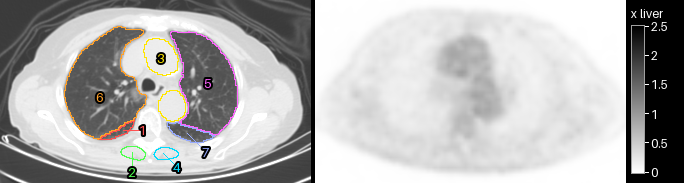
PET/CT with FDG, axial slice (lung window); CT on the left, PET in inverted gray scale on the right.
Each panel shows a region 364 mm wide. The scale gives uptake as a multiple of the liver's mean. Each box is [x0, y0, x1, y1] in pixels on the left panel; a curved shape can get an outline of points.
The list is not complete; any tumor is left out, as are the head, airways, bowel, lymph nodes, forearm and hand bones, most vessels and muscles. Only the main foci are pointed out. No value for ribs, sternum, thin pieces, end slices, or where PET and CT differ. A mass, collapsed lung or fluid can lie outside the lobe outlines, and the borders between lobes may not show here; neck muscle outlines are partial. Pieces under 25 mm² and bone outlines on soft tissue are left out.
The slice passes through the chest.
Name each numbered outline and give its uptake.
1: right lower lobe
2: right deep back muscles, mean uptake 0.4 times the liver's
3: aorta, mean uptake 0.7 times the liver's
4: left deep back muscles, mean uptake 0.4 times the liver's
5: left upper lobe, mean uptake 0.2 times the liver's
6: right upper lobe, mean uptake 0.2 times the liver's
7: left lower lobe
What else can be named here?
Left scapula: outline 257,113 265,113 266,115 264,118 253,122 249,127 247,133 236,143 231,145 225,151 224,156 222,158 217,158 216,155 218,152 238,140 246,132 252,117
Right scapula: outline 41,110 49,112 59,130 68,139 76,143 83,152 81,152 73,143 65,139 52,121 40,116 38,112
Sternum: [143, 17, 166, 30]
Vertebra: [138, 110, 160, 135] and [134, 138, 164, 153]; mean uptake 0.7 times the liver's
Right ribs: [66, 53, 75, 70] and [57, 89, 63, 107] and [66, 122, 86, 141]
Left ribs: [235, 67, 241, 86] and [232, 102, 242, 125] and [199, 138, 220, 149]